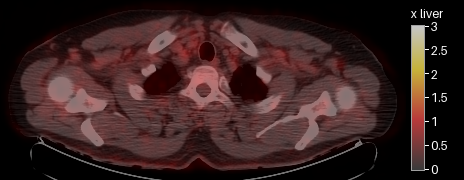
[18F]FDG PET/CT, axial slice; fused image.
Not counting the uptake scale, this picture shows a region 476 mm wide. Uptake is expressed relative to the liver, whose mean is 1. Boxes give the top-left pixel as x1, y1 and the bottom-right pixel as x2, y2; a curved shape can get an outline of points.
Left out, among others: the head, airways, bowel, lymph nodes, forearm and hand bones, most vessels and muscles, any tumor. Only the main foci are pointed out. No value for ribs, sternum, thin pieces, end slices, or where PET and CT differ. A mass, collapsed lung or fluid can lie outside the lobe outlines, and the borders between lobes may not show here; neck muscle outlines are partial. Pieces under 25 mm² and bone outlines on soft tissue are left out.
The slice passes through the thoracic inlet.
The left upper lobe is at x1=230 y1=67 x2=266 y2=99. The right upper lobe is at x1=144 y1=64 x2=178 y2=93. Left deep back muscles, x1=205 y1=104 x2=229 y2=129, mean uptake 0.3 times the liver's. Right deep back muscles, x1=169 y1=99 x2=195 y2=125, mean uptake 0.3 times the liver's. Left clavicle at x1=225 y1=28 x2=258 y2=57. Right clavicle: x1=147 y1=32 x2=174 y2=54. Left humerus: x1=331 y1=85 x2=357 y2=111. The right humerus is at x1=47 y1=75 x2=78 y2=105. Left scapula, outline 324,92 330,92 337,112 334,115 321,114 315,119 318,133 304,147 297,148 296,145 307,130 308,121 305,118 293,118 263,131 277,119 296,116 302,104 312,103, mean uptake 0.4 times the liver's. Right scapula outline 79,87 91,97 107,100 101,110 90,115 91,126 102,141 98,145 81,130 86,115 68,111 63,106: mean uptake 0.4 times the liver's. Vertebra at x1=180 y1=66 x2=232 y2=107. Right ribs at x1=142 y1=65 x2=155 y2=76 and x1=129 y1=85 x2=143 y2=99. The left ribs are at x1=257 y1=67 x2=270 y2=82 and x1=221 y1=79 x2=225 y2=85 and x1=254 y1=96 x2=279 y2=112.